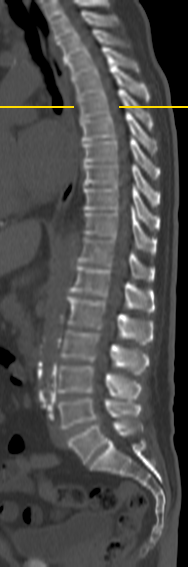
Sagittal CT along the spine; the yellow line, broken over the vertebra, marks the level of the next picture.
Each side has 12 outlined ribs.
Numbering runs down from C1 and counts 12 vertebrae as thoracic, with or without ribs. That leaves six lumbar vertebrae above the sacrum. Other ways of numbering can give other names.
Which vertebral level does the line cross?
The line runs through the body of T6.
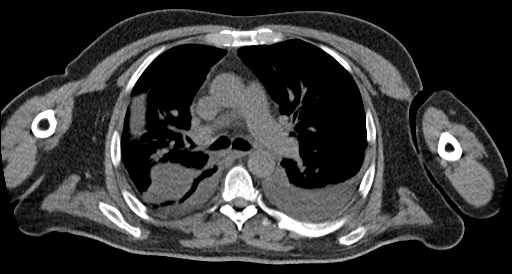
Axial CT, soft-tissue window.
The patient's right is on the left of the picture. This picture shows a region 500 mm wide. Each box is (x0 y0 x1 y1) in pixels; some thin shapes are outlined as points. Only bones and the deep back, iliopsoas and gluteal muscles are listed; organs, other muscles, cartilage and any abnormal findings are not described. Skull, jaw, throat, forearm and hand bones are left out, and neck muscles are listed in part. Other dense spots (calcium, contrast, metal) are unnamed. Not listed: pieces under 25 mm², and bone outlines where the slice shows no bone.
| Structure | Location |
|---|---|
| T6 | (223 167 254 199) and (220 207 256 227) |
| part of T7 | (244 205 254 210) |
| left rib 4 | (323 48 351 72) |
| left rib 5 | (366 113 374 141) |
| left rib 6 | (358 167 373 196) |
| left rib 7 | outline 256,199 298,224 331,225 344,221 328,232 308,235 280,227 277,220 257,204 |
| right rib 4 | (126 53 157 90) |
| right rib 5 | (112 133 119 166) |
| right rib 6 | (124 193 148 218) |
| sternum | (229 30 260 45) |
| left humerus | (438 133 461 160) |
| right humerus | (32 110 55 137) |
| left scapula | (340 228 363 244) |
| right scapula | outline 101,203 116,209 129,225 139,230 139,234 134,236 113,222 101,210 |
| left paraspinal muscles | (244 217 280 243) |
| right paraspinal muscles | (195 216 234 240) |